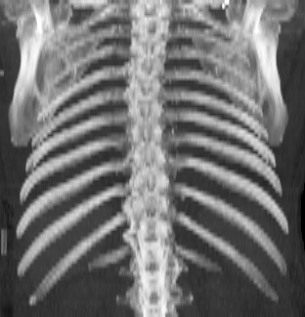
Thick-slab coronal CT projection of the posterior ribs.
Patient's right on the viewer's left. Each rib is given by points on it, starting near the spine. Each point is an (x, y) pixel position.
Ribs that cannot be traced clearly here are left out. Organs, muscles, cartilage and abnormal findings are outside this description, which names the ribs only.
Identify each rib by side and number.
Right 1st rib: (120, 3) (100, 8)
Right 2nd rib: (121, 14) (79, 26)
Right 3rd rib: (121, 33) (100, 33)
Right 4th rib: (119, 51) (98, 54)
Right 5th rib: (116, 72) (94, 78) (74, 90)
Right 6th rib: (115, 93) (94, 101) (73, 110)
Right 7th rib: (115, 118) (95, 122) (74, 132)
Right 8th rib: (116, 141) (96, 146) (76, 156)
Right 9th rib: (118, 164) (98, 172) (77, 184)
Right 10th rib: (119, 189) (98, 199) (77, 213)
Right 11th rib: (119, 218) (99, 233) (80, 249)
Right 12th rib: (121, 251) (102, 260)
Left 1st rib: (179, 3) (199, 7)
Left 2nd rib: (179, 14) (201, 21) (220, 22)
Left 3rd rib: (179, 33) (199, 30)
Left 4th rib: (178, 53) (197, 57)
Left 5th rib: (175, 72) (195, 74) (215, 84)
Left 6th rib: (173, 93) (194, 97) (215, 102)
Left 7th rib: (173, 114) (194, 116) (216, 124)
Left 8th rib: (175, 138) (196, 139) (217, 147)
Left 9th rib: (176, 160) (197, 164) (219, 173)
Left 10th rib: (177, 187) (198, 195) (219, 206)
Left 11th rib: (177, 217) (199, 230) (221, 245)
Left 12th rib: (180, 250) (202, 260)